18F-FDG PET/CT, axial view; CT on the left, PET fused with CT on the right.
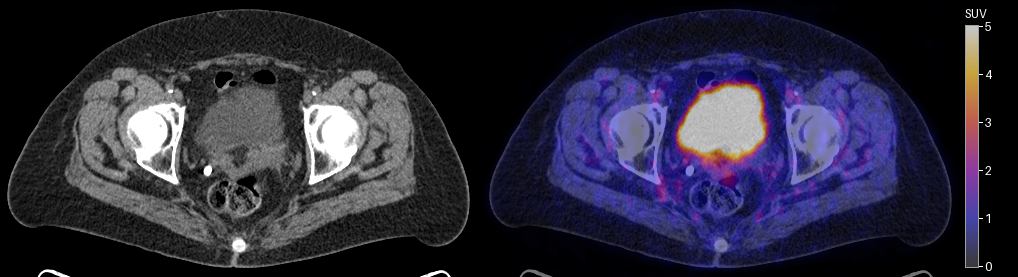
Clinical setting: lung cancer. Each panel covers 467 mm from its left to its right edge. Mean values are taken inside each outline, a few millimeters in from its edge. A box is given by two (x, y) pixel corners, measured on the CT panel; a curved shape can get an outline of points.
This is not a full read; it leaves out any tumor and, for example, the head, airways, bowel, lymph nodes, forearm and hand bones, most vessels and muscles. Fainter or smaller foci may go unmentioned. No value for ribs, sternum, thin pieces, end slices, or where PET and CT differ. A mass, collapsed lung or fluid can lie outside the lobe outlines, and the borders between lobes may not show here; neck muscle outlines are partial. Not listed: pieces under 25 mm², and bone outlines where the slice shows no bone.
Pelvic level.
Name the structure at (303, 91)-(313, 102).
Left external iliac or femoral vein.
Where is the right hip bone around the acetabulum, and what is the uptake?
At (135, 103)-(184, 184); SUVmean 0.7.
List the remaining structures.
Right gluteus medius: (77, 111)-(113, 173); SUVmean 0.8
Right femur: (126, 108)-(167, 150); SUVmean 0.5
Left femur: (322, 114)-(359, 149); SUVmean 0.7
Left iliopsoas: (317, 79)-(359, 104); SUVmean 0.8
Right external iliac or femoral vein: (172, 88)-(182, 99)
Right external iliac or femoral artery: (165, 83)-(173, 92)
Urinary bladder: (195, 88)-(284, 146); peak above SUV 5, the top of the scale
Left gluteus medius: (366, 111)-(407, 176); SUVmean 1.1
Coccyx or lowest sacrum: (232, 237)-(245, 252)
Right iliopsoas: (132, 76)-(167, 102); SUVmean 0.8
Left gluteus maximus: outline (406, 166) (411, 173) (411, 187) (399, 198) (332, 219) (284, 244) (269, 244) (268, 234) (275, 225) (312, 203) (365, 183) (387, 179); SUVmean 0.7
Right gluteus maximus: outline (77, 170) (134, 193) (181, 206) (204, 223) (208, 241) (195, 241) (161, 222) (89, 195) (72, 181) (72, 174); SUVmean 0.8
Left gluteus minimus: (359, 105)-(384, 167); SUVmean 1.0
Left external iliac or femoral artery: (312, 85)-(321, 95)
Left hip bone around the acetabulum: (303, 105)-(356, 184); SUVmean 0.6
Right gluteus minimus: (103, 126)-(130, 165)